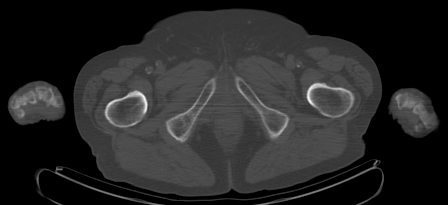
CT, axial slice, bone window.
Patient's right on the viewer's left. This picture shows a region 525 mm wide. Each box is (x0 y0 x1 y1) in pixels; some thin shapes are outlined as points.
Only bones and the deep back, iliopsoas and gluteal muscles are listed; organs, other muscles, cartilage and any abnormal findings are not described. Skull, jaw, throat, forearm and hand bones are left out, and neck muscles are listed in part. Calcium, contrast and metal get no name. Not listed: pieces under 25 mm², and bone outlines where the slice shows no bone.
Pelvic level.
[{"structure": "left inferior pubic (ischiopubic) ramus and ischium", "location": "outline 235,76 241,78 265,106 287,115 287,125 276,139 269,136 261,117 237,89"}, {"structure": "right inferior pubic (ischiopubic) ramus and ischium", "location": "outline 213,78 215,89 197,115 187,138 183,142 176,140 168,132 166,121 188,110 206,83"}, {"structure": "left femur", "location": "(306 82 354 118)"}, {"structure": "right femur", "location": "(104 90 147 128)"}, {"structure": "left gluteus maximus", "location": "(248 127 345 182)"}, {"structure": "right gluteus maximus", "location": "(112 136 212 184)"}, {"structure": "left iliopsoas", "location": "(303 69 320 84)"}, {"structure": "right iliopsoas", "location": "(131 78 148 92)"}]